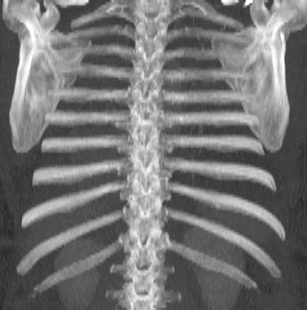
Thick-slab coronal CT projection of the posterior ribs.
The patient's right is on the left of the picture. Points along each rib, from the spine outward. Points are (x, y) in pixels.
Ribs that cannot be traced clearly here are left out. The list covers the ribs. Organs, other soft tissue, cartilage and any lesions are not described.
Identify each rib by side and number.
Right 1st rib: (123, 3) (102, 7)
Right 2nd rib: (122, 13) (101, 16) (81, 20)
Right 3rd rib: (122, 30) (101, 31) (80, 34)
Right 4th rib: (121, 50) (100, 50)
Right 5th rib: (118, 73) (98, 70) (78, 72)
Right 6th rib: (117, 94) (96, 94) (75, 94)
Right 7th rib: (116, 117) (95, 118) (74, 119)
Right 8th rib: (116, 140) (95, 142) (75, 144)
Right 9th rib: (117, 164) (96, 168) (75, 173)
Right 10th rib: (117, 185) (96, 192) (75, 200)
Right 11th rib: (116, 215) (95, 223) (74, 232)
Right 12th rib: (115, 246) (94, 259) (73, 269)
Left 1st rib: (181, 3) (202, 4)
Left 2nd rib: (181, 12) (202, 15) (222, 20)
Left 3rd rib: (181, 31) (201, 32) (222, 33)
Left 4th rib: (179, 52) (200, 54)
Left 5th rib: (177, 75) (197, 73) (218, 74)
Left 6th rib: (175, 97) (196, 96) (217, 97)
Left 7th rib: (174, 119) (195, 118) (216, 117)
Left 8th rib: (175, 141) (195, 140) (217, 143)
Left 9th rib: (175, 164) (196, 166) (217, 170)
Left 10th rib: (175, 186) (196, 193) (216, 199)
Left 11th rib: (174, 214) (195, 220) (215, 227)
Left 12th rib: (173, 245) (194, 255) (215, 264)